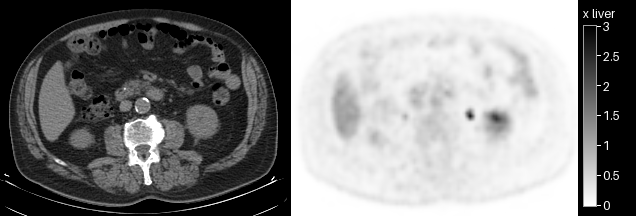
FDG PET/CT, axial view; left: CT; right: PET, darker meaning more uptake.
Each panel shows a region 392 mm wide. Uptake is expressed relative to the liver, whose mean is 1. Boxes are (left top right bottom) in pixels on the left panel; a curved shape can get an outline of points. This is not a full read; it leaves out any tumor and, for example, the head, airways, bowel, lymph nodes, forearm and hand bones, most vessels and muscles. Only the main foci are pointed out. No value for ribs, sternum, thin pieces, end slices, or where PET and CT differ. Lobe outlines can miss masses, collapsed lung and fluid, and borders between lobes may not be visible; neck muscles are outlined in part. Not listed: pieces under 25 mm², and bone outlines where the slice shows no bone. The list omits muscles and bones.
Abdomen.
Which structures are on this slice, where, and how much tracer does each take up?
| Structure | Location | Uptake |
|---|---|---|
| gallbladder | (66 62 70 66) | - |
| left kidney | (186 105 218 138) | mean uptake 1.2 times the liver's |
| right kidney | (69 129 93 147) | - |
| liver | (38 61 74 141) | mean uptake on this slice 0.9 times the whole liver's mean |
| pancreas | (123 79 146 94) | - |
| aorta | (135 98 149 112) | mean uptake 0.7 times the liver's |
| inferior vena cava | (119 100 131 110) | - |
Increased uptake in or close to the left kidney lies at (177 113 180 117) and (202 115 208 120); highest among them: peak uptake 2.6 times the liver's mean.